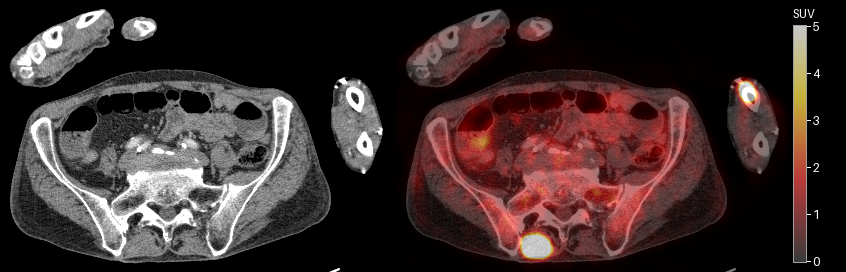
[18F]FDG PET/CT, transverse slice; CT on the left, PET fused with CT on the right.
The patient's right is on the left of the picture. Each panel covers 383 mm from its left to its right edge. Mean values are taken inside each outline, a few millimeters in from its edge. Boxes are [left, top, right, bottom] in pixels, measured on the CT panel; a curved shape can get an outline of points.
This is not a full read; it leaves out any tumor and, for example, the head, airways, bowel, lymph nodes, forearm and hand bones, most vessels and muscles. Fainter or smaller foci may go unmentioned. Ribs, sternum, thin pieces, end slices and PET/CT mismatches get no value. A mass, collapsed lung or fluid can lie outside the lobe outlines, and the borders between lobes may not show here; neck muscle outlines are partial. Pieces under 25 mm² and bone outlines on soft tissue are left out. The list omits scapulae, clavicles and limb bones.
Pelvic level.
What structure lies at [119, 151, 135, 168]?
Right iliac vein.
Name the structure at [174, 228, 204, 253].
Left deep back muscles, SUVmean 0.6.
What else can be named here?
Left hip bone: outline 279,95 292,105 283,153 236,218 226,250 214,256 207,242 208,226 227,196 228,188 230,185 244,186 255,180 264,173 273,157 273,98; SUVmean 1.3
Right deep back muscles: [128, 228, 161, 254]; no mean, as the focus overlaps it
Right psoas: [100, 149, 116, 173]; SUVmean 0.8
Right gluteus medius: outline 30,155 57,186 69,192 86,209 96,234 57,211 34,191 28,173; SUVmean 0.5
Sacrum: [111, 168, 226, 237]; SUVmean 1.5
Right hip bone: outline 45,115 50,120 53,153 59,170 77,188 104,198 112,216 126,226 122,234 126,242 118,256 103,247 102,235 87,206 40,156 31,126; SUVmean 1.4
Left gluteus medius: outline 297,128 307,138 307,167 298,187 261,219 249,225 240,224 260,188 287,162; SUVmean 0.5
Left iliac artery: [182, 138, 199, 148]
Left iliac vein: [191, 151, 209, 164]
Left psoas: [210, 143, 235, 170]; SUVmean 0.8
Left iliacus: outline 271,143 273,143 272,157 261,173 246,182 234,182 231,179 236,172 261,168
Left gluteus maximus: [239, 220, 269, 241]
Right iliac artery: [125, 137, 141, 148]
A focus of increased uptake lies at the edge of the right deep back muscles, at [126, 235, 154, 257]; peak above SUV 5, the top of the scale.
There is also increased uptake at [343, 82, 359, 101] (peak above SUV 5, the top of the scale), outside the named organs.